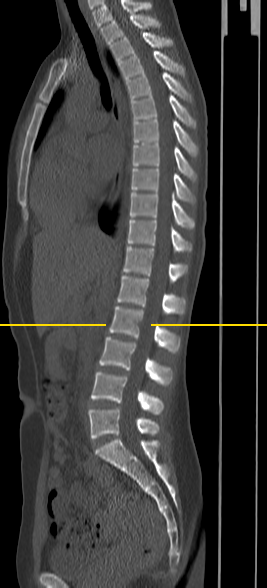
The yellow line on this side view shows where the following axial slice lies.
The line crosses the L2 vertebral body.
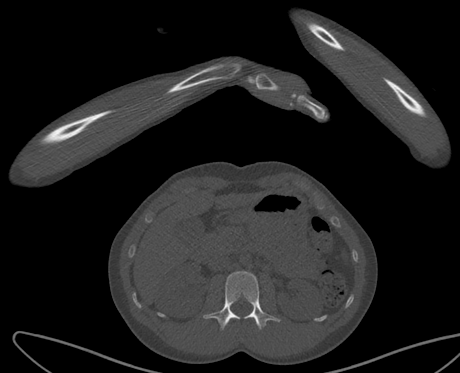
Transverse CT slice, bone window.
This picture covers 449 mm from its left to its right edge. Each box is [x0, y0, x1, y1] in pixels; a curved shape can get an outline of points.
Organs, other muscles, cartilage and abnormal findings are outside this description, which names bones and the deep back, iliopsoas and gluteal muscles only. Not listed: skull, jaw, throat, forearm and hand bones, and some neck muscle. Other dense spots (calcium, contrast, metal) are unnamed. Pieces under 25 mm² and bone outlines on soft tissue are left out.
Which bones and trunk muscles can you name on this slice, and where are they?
The L2 vertebra is at outline 235,271 254,274 258,306 264,313 277,317 278,321 267,320 259,329 254,316 245,318 253,310 246,298 238,298 229,305 230,312 240,318 231,316 223,329 214,316 204,318 204,314 215,313 224,307 225,282. Left 9th rib at [332, 217, 340, 226]. The left 10th rib is at [353, 250, 357, 261]. The left 11th rib is at [345, 294, 352, 307]. Left 12th rib at [315, 314, 326, 321]. The right 10th rib is at [128, 245, 133, 256]. The right 11th rib is at [133, 293, 140, 307]. The left deep back muscles are at [247, 322, 317, 353]. Right deep back muscles at [164, 322, 238, 352]. Left psoas at [261, 274, 274, 309]. Right psoas: [207, 277, 221, 307].